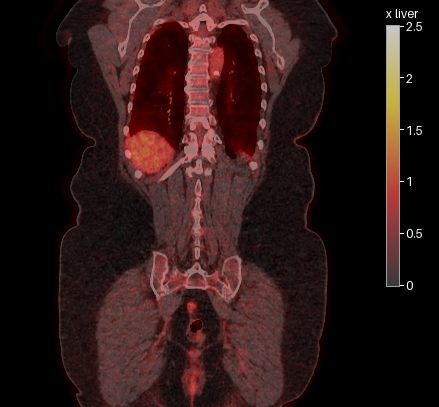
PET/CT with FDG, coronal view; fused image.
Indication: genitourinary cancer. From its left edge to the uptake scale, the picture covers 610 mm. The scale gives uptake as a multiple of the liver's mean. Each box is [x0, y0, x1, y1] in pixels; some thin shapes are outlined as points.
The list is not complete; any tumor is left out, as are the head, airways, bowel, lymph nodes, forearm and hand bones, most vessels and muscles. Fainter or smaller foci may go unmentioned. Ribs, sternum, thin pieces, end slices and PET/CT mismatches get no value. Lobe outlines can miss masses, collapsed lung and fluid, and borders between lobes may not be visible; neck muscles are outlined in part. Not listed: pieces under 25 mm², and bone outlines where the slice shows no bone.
The plane lies in the back part of the trunk.
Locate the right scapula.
Outline 135,0 141,0 145,4 159,0 163,0 163,2 159,5 146,6 131,20 125,53 120,56 120,42 126,39 129,20 138,11 138,4.
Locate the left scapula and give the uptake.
Outline 260,0 267,1 260,15 271,28 274,49 283,59 282,68 279,68 277,56 273,50 272,35 256,15 245,14 241,5 243,4 244,7 251,9; mean uptake 0.3 times the liver's.
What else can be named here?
Right deep back muscles: [151, 173, 195, 267] and [180, 0, 198, 18]; mean uptake 0.2 times the liver's
Left upper lobe: [220, 26, 245, 39]
Right lower lobe: [130, 51, 186, 148]; mean uptake 0.4 times the liver's
Vertebrae (parts of 17 levels): [199, 4, 206, 11] and [191, 13, 213, 21] and [190, 22, 198, 30] and [207, 22, 215, 30] and [191, 38, 208, 50] and [190, 51, 207, 63] and [190, 64, 207, 75] and [189, 78, 208, 88] and [186, 89, 210, 103] and [189, 105, 210, 118] and [190, 120, 208, 129] and [202, 130, 214, 156] and [184, 133, 196, 154] and [183, 148, 193, 162] and [208, 152, 215, 163] and [190, 160, 201, 176] and [203, 168, 207, 176] and [185, 168, 189, 176] and [208, 168, 211, 175] and [194, 179, 201, 194] and [192, 198, 200, 214] and [192, 215, 200, 229] and [193, 231, 200, 245] and [194, 247, 199, 258]; mean uptake 0.6 times the liver's
Sacrum: [165, 262, 225, 296]; mean uptake 0.5 times the liver's
Left deep back muscles: [202, 165, 244, 268] and [207, 0, 225, 18]; mean uptake 0.3 times the liver's
Right gluteus medius: [144, 258, 150, 274]
Left lower lobe: [216, 38, 259, 154]; mean uptake 0.3 times the liver's
Right gluteus maximus: [98, 268, 159, 405]; mean uptake 0.2 times the liver's
Aorta: [209, 48, 223, 78]; mean uptake 0.8 times the liver's
Liver: [131, 132, 172, 173]; mean uptake on this slice 1.0 times the whole liver's mean
Left ilium: [221, 255, 240, 301]; mean uptake 0.4 times the liver's
Left gluteus maximus: [227, 266, 282, 405]; mean uptake 0.3 times the liver's
Right upper lobe: [142, 25, 186, 63]; mean uptake 0.3 times the liver's
Right ilium: [150, 250, 167, 298]; mean uptake 0.4 times the liver's
Left ribs: [218, 19, 248, 27] and [251, 34, 257, 41] and [211, 37, 214, 41] and [255, 50, 260, 56] and [259, 66, 264, 74] and [261, 83, 266, 91] and [261, 100, 266, 110] and [210, 116, 215, 123] and [260, 120, 265, 129] and [214, 135, 220, 142] and [258, 141, 263, 148] and [251, 163, 257, 170]
Right ribs: [153, 19, 162, 25] and [181, 22, 187, 27] and [143, 34, 148, 41] and [189, 35, 192, 40] and [138, 50, 143, 58] and [132, 66, 138, 74] and [131, 83, 134, 93] and [128, 102, 131, 112] and [186, 116, 188, 122] and [123, 126, 128, 135] and [183, 136, 187, 142] and [125, 151, 130, 157] and outline 180,160 182,160 182,162 172,171 172,173 166,178 159,181 163,174 166,173 172,165 and [134, 171, 140, 178]